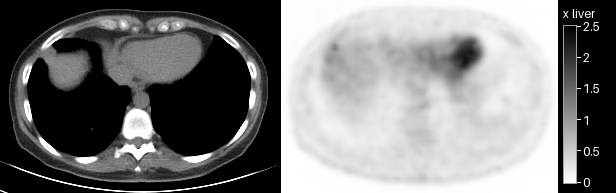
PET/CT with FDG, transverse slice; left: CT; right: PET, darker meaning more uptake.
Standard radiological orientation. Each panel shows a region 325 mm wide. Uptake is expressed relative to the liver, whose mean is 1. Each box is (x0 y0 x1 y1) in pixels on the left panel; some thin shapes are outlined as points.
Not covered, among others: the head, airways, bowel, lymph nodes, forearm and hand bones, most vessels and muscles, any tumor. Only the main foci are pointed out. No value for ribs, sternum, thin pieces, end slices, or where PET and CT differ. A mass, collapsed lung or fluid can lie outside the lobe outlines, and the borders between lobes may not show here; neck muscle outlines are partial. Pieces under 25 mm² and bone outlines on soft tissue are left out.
Lower chest and upper abdomen.
| Structure | Location | Uptake |
|---|---|---|
| liver | (52 61 74 81) | - |
| left lower lobe | (149 42 249 154) | mean uptake 0.3 times the liver's |
| right lower lobe | (28 38 129 155) | mean uptake 0.3 times the liver's |
| left upper lobe | (213 36 224 44) | - |
| myocardium | (154 37 202 84) | peak uptake 2.2 times the liver's mean |
| left ventricle | (178 42 197 66) | - |
| right ventricle | (127 34 187 71) | mean uptake 1.1 times the liver's |
| aorta | (133 92 150 108) | mean uptake 0.6 times the liver's |
| inferior vena cava | (108 65 132 85) | mean uptake 0.6 times the liver's |
| left deep back muscles | (142 155 181 170) | mean uptake 0.3 times the liver's |
| right deep back muscles | (97 155 133 170) | mean uptake 0.3 times the liver's |
| vertebra | (123 110 153 138) and (115 145 155 159) | - |
| right ribs | (42 31 60 48) and (23 66 30 84) and (25 101 31 121) and (39 138 59 155) and (76 157 96 162) | - |
| left ribs | (223 34 239 47) and (247 62 255 78) and (249 91 254 108) and (230 121 247 143) and (183 154 209 161) | - |